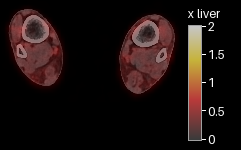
FDG PET/CT, axial slice; fused image.
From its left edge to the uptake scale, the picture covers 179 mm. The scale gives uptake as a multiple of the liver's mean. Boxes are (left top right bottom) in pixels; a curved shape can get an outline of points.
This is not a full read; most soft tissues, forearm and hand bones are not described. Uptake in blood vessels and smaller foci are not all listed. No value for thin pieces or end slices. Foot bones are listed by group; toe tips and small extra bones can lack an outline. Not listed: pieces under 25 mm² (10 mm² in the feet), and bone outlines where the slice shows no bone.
The slice passes through the lower legs.
| Structure | Location | Uptake |
|---|---|---|
| left fibula | (156 48 167 62) | - |
| right fibula | (16 45 26 58) | - |
| left tibia | (131 20 160 47) | mean uptake 0.1 times the liver's |
| right tibia | (21 16 49 44) | mean uptake 0.1 times the liver's |